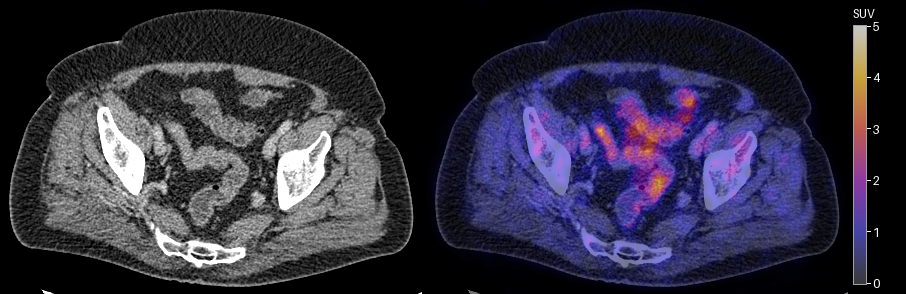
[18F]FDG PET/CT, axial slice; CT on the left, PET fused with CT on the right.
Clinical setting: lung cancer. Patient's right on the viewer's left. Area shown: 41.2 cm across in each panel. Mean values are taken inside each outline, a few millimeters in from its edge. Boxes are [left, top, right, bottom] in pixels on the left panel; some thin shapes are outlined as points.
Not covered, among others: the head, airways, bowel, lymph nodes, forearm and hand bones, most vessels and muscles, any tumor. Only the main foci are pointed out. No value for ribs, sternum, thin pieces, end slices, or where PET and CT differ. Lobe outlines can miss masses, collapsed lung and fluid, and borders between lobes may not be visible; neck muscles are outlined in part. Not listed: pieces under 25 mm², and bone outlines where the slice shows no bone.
The slice passes through the pelvis.
Left external iliac artery at [277, 120, 292, 133]. Right external iliac artery at [153, 122, 162, 138]. Left external iliac vein: [263, 132, 279, 158]. The right external iliac vein is at [154, 137, 165, 154]. Left gluteus maximus, [243, 217, 382, 271], mean SUV 0.5. The right gluteus maximus is at [43, 186, 161, 264], mean SUV 0.6. Left gluteus medius [293, 145, 375, 222]: mean SUV 0.8. Right gluteus medius, [49, 111, 121, 201], mean SUV 0.8. Left gluteus minimus, outline 337,137 347,142 344,170 335,185 310,204 306,200 330,170, mean SUV 0.8. Right gluteus minimus outline 85,105 92,106 96,144 118,182 106,178 86,156 82,144 82,108: mean SUV 0.9. Left iliopsoas muscle [282, 114, 333, 147]: mean SUV 0.9. The right iliopsoas muscle is at [103, 94, 152, 148], mean SUV 1.0. Left iliac bone and acetabulum [277, 131, 330, 208]: mean SUV 1.2. The right iliac bone is at [97, 106, 144, 194], mean SUV 1.2. Sacrum [156, 231, 244, 265]: mean SUV 0.7.